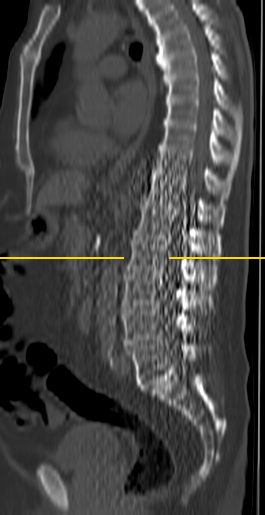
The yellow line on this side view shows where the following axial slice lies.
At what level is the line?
Level: L2.
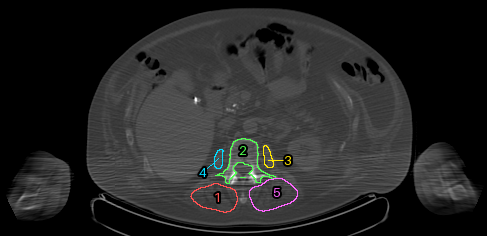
Transverse CT slice, bone window.
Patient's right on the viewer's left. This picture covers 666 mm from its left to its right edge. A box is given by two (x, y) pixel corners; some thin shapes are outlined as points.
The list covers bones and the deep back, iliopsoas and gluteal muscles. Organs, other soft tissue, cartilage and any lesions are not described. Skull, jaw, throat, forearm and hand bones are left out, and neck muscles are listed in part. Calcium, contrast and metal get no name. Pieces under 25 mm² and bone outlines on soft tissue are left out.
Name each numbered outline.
1: right deep back muscles
2: L2 vertebra
3: left psoas
4: right psoas
5: left deep back muscles
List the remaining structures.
Part of L1: (231, 176)-(237, 183) and (240, 195)-(245, 202) and (248, 176)-(254, 182)
Right 10th rib: (127, 134)-(131, 142)
Right 11th rib: (144, 157)-(149, 170)